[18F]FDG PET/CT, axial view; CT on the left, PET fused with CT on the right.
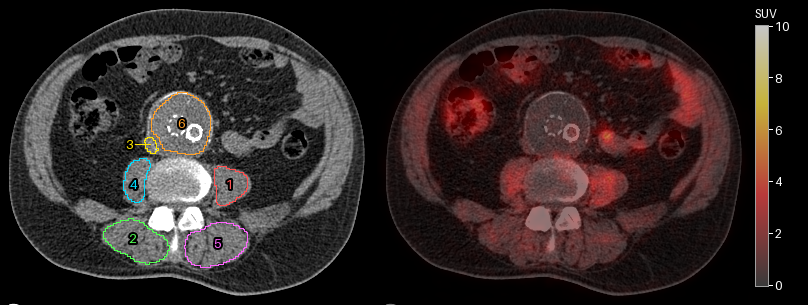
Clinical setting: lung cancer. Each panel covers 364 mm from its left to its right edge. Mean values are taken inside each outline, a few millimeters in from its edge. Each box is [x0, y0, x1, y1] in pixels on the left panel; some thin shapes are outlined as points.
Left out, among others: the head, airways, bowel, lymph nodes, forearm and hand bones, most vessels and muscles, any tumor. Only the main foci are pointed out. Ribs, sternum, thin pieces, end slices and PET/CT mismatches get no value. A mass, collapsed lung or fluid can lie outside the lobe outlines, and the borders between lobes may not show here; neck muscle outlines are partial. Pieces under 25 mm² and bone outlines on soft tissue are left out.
Abdomen.
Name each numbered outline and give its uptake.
1: left psoas, SUVmean 2.7
2: right deep back muscles, SUVmean 1.2
3: inferior vena cava
4: right psoas, SUVmean 2.3
5: left deep back muscles, SUVmean 1.0
6: aorta, SUVmean 0.7
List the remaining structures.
Vertebrae (parts of two levels): [189, 162, 210, 199] and [148, 207, 167, 227] and [186, 207, 204, 227] and [155, 210, 173, 230] and [178, 213, 196, 230] and [171, 237, 176, 249]; SUVmean 1.0
There is increased uptake outside the named organs at [227, 132, 233, 139] (peak SUV 5.0 in this picture).